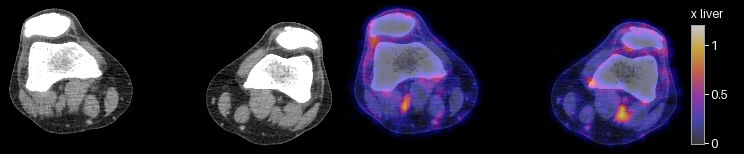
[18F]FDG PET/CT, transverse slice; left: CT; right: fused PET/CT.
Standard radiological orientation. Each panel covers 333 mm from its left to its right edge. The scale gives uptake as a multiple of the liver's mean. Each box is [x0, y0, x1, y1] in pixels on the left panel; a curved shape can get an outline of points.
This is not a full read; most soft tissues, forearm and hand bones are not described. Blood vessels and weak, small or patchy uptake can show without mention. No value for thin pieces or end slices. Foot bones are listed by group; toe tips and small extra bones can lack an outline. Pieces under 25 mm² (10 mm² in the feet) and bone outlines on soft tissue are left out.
Knee region.
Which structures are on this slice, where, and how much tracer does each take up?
The left femur is at [244, 54, 312, 102], mean uptake 0.1 times the liver's. The right femur is at [26, 42, 100, 95], mean uptake 0.1 times the liver's. Left patella [276, 27, 317, 49]: mean uptake 0.2 times the liver's. Right patella, [25, 13, 69, 36], mean uptake 0.1 times the liver's.